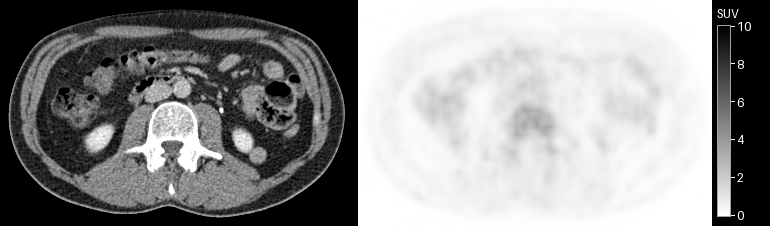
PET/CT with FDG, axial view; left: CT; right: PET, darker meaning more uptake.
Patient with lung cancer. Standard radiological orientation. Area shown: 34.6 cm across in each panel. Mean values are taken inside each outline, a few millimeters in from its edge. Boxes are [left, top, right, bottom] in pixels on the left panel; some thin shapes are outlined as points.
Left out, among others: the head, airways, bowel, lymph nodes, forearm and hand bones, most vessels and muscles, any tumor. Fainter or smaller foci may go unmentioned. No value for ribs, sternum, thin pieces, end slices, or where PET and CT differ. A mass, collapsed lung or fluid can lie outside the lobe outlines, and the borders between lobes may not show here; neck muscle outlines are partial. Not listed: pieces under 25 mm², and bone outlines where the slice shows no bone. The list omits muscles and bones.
Abdomen.
[{"structure": "left kidney", "location": "[232, 129, 253, 152]"}, {"structure": "right kidney", "location": "[86, 124, 113, 151]"}, {"structure": "aorta", "location": "[172, 78, 191, 97]", "uptake": "SUVmean about 1.4"}, {"structure": "inferior vena cava", "location": "[144, 86, 171, 101]", "uptake": "SUVmean about 1.5"}]